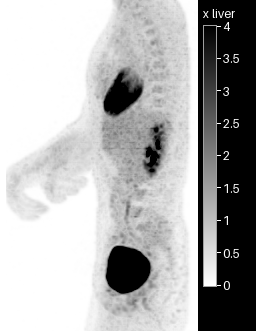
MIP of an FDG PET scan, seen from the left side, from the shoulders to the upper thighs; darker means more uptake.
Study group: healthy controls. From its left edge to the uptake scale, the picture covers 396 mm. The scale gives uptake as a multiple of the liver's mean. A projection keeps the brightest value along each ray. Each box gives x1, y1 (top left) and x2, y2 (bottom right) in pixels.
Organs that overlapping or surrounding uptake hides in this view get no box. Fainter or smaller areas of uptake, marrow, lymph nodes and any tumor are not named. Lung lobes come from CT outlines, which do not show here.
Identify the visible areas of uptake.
From top to bottom:
Heart: x1=95 y1=61 x2=150 y2=128; peak above 4 times the liver's mean, the top of the scale
Urinary bladder: x1=104 y1=254 x2=151 y2=296; peak above 4 times the liver's mean, the top of the scale
Kidney region: x1=131 y1=119 x2=170 y2=189; peak above 4 times the liver's mean, the top of the scale
There is also increased uptake at x1=108 y1=245 x2=151 y2=275 on this projection (peak above 4 times the liver's mean, the top of the scale).